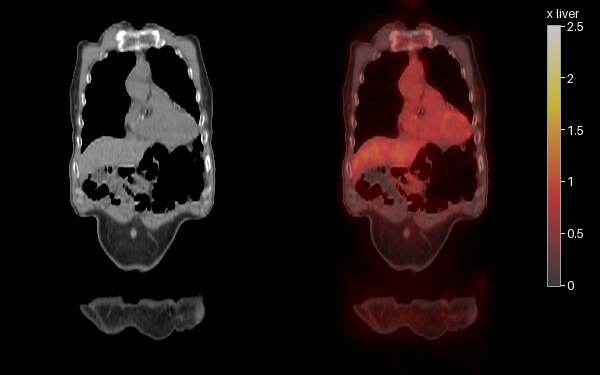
PET/CT with FDG, coronal slice; left: CT; right: fused PET/CT.
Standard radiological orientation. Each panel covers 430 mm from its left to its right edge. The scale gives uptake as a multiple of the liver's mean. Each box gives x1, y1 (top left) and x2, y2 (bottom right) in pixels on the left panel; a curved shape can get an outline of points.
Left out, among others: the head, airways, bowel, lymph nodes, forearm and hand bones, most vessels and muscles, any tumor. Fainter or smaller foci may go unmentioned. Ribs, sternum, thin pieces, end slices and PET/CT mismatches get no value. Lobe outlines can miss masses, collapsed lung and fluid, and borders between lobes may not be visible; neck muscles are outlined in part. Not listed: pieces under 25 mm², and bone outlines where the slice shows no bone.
The plane lies in the front part of the trunk.
| Structure | Location | Uptake |
|---|---|---|
| liver | x1=79 y1=137 x2=149 y2=180 | here 0.9 times the whole liver's mean |
| middle lobe of the right lung | x1=82 y1=100 x2=129 y2=143 | about 0.2 x liver |
| upper lobe of the left lung | x1=147 y1=47 x2=198 y2=121 and x1=193 y1=137 x2=200 y2=146 | about 0.2 x liver |
| upper lobe of the right lung | x1=86 y1=53 x2=135 y2=102 | about 0.2 x liver |
| heart muscle | x1=166 y1=109 x2=197 y2=143 | - |
| right atrium | x1=124 y1=103 x2=140 y2=127 | about 0.7 x liver |
| left ventricle | x1=174 y1=116 x2=193 y2=136 | about 0.8 x liver |
| right ventricle | x1=133 y1=94 x2=176 y2=146 | about 0.8 x liver |
| aorta | x1=126 y1=62 x2=149 y2=99 and x1=128 y1=162 x2=135 y2=171 | about 0.7 x liver |
| pulmonary artery | x1=151 y1=87 x2=162 y2=93 | - |
| sternum | x1=117 y1=31 x2=158 y2=49 | - |
| right ribs | x1=87 y1=75 x2=91 y2=80 and x1=82 y1=94 x2=85 y2=105 and x1=79 y1=119 x2=83 y2=124 and x1=77 y1=137 x2=81 y2=146 and x1=73 y1=162 x2=77 y2=174 | - |
| left ribs | x1=176 y1=50 x2=180 y2=55 and x1=188 y1=69 x2=191 y2=77 and x1=196 y1=94 x2=198 y2=102 and x1=199 y1=116 x2=203 y2=124 and x1=202 y1=134 x2=206 y2=143 and x1=205 y1=156 x2=209 y2=171 | - |